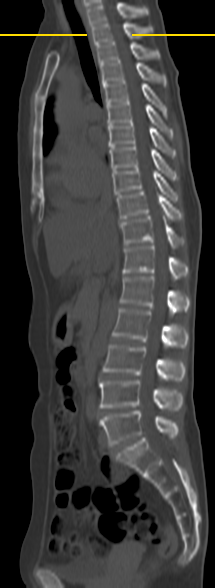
Sagittal CT along the spine; the yellow line, broken over the vertebra, marks the level of the next picture.
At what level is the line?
The line runs through the body of T2.
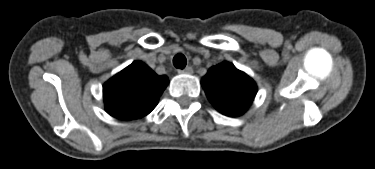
Transverse CT slice, soft-tissue window.
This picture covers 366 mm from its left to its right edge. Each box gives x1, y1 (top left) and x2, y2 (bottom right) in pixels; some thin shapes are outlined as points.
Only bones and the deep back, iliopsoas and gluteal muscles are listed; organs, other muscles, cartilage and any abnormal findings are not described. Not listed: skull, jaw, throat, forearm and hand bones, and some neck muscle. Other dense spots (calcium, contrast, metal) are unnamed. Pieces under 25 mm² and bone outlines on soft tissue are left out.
The T2 vertebra is at x1=168 y1=74 x2=200 y2=97 and outline 195,103 200,104 200,108 187,120 187,136 185,136 178,118 171,113 168,107 178,106 179,109 186,110. Part of T3: x1=155 y1=101 x2=177 y2=123. Left rib 1: x1=234 y1=61 x2=253 y2=75. Left rib 2 at x1=254 y1=90 x2=265 y2=106. The left rib 3 is at x1=212 y1=112 x2=242 y2=124. Right rib 1 at x1=112 y1=58 x2=133 y2=74. Right rib 2 at x1=92 y1=84 x2=102 y2=100. The right rib 3 is at x1=93 y1=107 x2=116 y2=124 and x1=146 y1=99 x2=165 y2=121. The left clavicle is at x1=203 y1=35 x2=239 y2=50. The right clavicle is at x1=138 y1=33 x2=162 y2=48. Left humerus: x1=301 y1=47 x2=334 y2=82. Left scapula: x1=279 y1=69 x2=319 y2=98 and x1=304 y1=100 x2=322 y2=124. Right scapula: outline 46,73 59,77 67,108 77,123 87,127 102,141 100,149 95,149 90,137 78,128 72,128 65,136 55,132 54,127 63,122 64,114 56,88 43,77. The left paraspinal muscles are at x1=189 y1=113 x2=213 y2=134. Right paraspinal muscles at x1=152 y1=116 x2=179 y2=135.